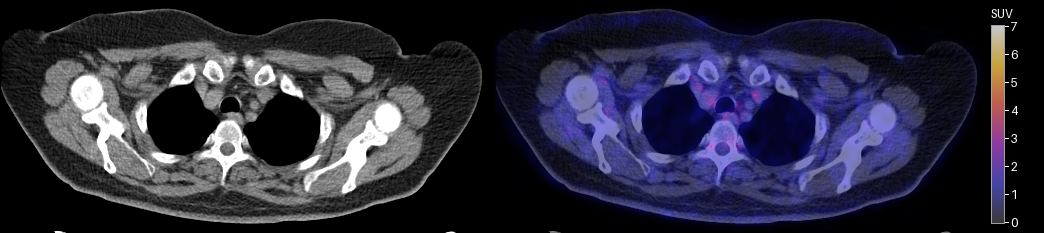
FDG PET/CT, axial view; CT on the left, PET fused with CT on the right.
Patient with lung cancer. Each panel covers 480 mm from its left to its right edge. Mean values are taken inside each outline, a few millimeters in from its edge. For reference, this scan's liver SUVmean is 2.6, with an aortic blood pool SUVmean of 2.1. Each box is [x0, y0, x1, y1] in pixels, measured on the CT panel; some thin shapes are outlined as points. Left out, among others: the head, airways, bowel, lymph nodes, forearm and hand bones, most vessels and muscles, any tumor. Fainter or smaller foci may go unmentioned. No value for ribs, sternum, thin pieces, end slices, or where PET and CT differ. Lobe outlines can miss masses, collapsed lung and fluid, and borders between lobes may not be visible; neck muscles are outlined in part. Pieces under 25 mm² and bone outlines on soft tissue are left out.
Chest.
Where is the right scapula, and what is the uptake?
Outline 104,102 108,113 126,124 120,140 113,139 108,143 114,172 105,168 97,146 99,128 82,118 82,113; SUVmean about 1.1.
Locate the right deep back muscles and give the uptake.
At [191, 159, 220, 181]; SUVmean about 1.1.
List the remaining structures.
Left humerus: [370, 102, 401, 135]; SUVmean about 1.1
Right clavicle: [202, 59, 223, 81]; SUVmean about 1.2
Left upper lobe: [244, 94, 319, 164]; SUVmean about 0.6, well below the liver
Left scapula: outline 368,121 387,139 366,149 365,163 354,187 343,192 349,166 346,163 334,166 346,154 347,142 360,134; SUVmean about 1.1
Left clavicle: [254, 64, 276, 84]; SUVmean about 1.2
Left deep back muscles: [231, 162, 260, 186]; SUVmean about 1.1
Right upper lobe: [147, 87, 217, 153]; SUVmean about 0.6, well below the liver
Right humerus: [70, 74, 103, 112]; SUVmean about 0.9
Left ribs: [281, 77, 302, 98] and [320, 116, 330, 142] and [298, 156, 319, 169]
Vertebra: outline 223,122 236,123 240,130 240,149 254,159 238,159 228,167 225,175 223,165 214,156 197,159 198,154 214,146 215,131; SUVmean about 1.6
Sternum: [222, 57, 233, 66] and [245, 59, 254, 68]
Right ribs: [169, 66, 194, 86] and [137, 107, 146, 132] and [154, 153, 177, 163]